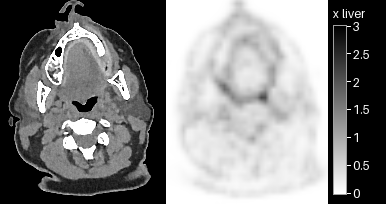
[18F]FDG PET/CT, axial view; left: CT; right: PET, darker meaning more uptake.
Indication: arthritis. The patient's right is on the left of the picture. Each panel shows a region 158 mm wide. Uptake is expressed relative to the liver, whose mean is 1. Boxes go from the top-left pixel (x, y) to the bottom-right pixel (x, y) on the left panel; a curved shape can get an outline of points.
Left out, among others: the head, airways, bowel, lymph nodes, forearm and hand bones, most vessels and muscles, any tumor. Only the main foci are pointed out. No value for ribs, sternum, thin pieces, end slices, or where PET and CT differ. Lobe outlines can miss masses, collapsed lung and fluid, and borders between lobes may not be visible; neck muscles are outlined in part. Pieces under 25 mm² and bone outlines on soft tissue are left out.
Level of the upper cervical spine.
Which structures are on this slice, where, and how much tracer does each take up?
| Structure | Location | Uptake |
|---|---|---|
| cervical vertebrae (parts of two levels) | (62, 118) to (95, 134) and (99, 120) to (108, 126) and (100, 133) to (107, 143) and (63, 135) to (76, 148) and (80, 146) to (95, 159) | mean uptake 0.5 times the liver's |
A focus of increased uptake lies at the level of the upper neck, left of the midline, in front of the spine, at (91, 91) to (101, 102); peak uptake 2.1 times the liver's mean.